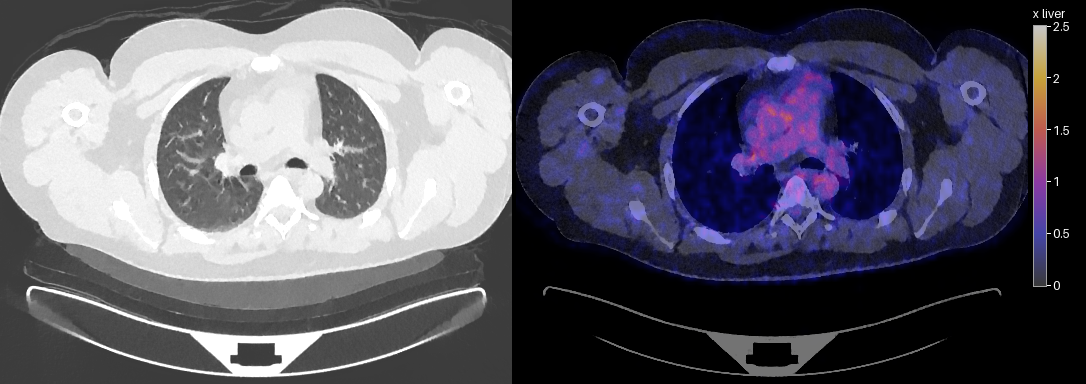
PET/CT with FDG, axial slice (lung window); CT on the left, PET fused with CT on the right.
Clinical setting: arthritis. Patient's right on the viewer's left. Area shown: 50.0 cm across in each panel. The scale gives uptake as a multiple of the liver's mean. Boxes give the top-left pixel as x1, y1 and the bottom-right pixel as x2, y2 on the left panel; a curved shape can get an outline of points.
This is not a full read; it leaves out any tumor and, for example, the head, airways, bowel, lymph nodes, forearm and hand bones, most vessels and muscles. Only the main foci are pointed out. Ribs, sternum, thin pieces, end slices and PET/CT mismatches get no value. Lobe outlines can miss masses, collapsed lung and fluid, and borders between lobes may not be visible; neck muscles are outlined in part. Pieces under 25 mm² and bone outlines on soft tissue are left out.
Chest.
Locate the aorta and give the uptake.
At x1=241 y1=101 x2=272 y2=133 and x1=299 y1=174 x2=323 y2=199; mean uptake 0.9 times the liver's.
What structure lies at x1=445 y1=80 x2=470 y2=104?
Left humerus, mean uptake 0.3 times the liver's.
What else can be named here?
Right ribs: x1=160 y1=81 x2=194 y2=120 and x1=149 y1=165 x2=159 y2=200 and x1=255 y1=204 x2=267 y2=223 and x1=181 y1=229 x2=214 y2=243
Left ribs: x1=360 y1=90 x2=388 y2=132 and x1=386 y1=169 x2=394 y2=194 and x1=296 y1=200 x2=317 y2=219 and x1=361 y1=210 x2=379 y2=226
Right lower lobe: x1=189 y1=178 x2=263 y2=233; mean uptake 0.3 times the liver's
Left scapula: outline 428,180 435,181 435,194 421,207 407,233 401,236 411,218 424,202 425,184
Sternum: x1=252 y1=55 x2=280 y2=70
Right scapula: outline 116,201 123,201 126,204 132,222 147,240 155,244 155,248 138,236 138,232 131,223 116,216 113,209 113,204; mean uptake 0.3 times the liver's
Left upper lobe: x1=316 y1=72 x2=386 y2=197; mean uptake 0.2 times the liver's
Left lower lobe: x1=316 y1=178 x2=378 y2=219; mean uptake 0.3 times the liver's
Left deep back muscles: x1=289 y1=224 x2=327 y2=245; mean uptake 0.2 times the liver's
Right deep back muscles: x1=241 y1=227 x2=279 y2=248; mean uptake 0.3 times the liver's
Vertebrae (parts of two levels): x1=264 y1=177 x2=297 y2=208 and x1=290 y1=212 x2=300 y2=222 and x1=267 y1=214 x2=277 y2=223 and x1=305 y1=223 x2=317 y2=229 and x1=276 y1=226 x2=289 y2=239 and x1=253 y1=229 x2=261 y2=237; mean uptake 0.7 times the liver's
Right upper lobe: x1=156 y1=75 x2=237 y2=223; mean uptake 0.2 times the liver's
Pulmonary artery: outline 283,93 296,95 302,101 300,129 303,138 328,159 328,171 318,171 295,154 290,146 283,146 260,161 231,163 232,158 274,129 272,99; mean uptake 0.8 times the liver's
Right humerus: x1=61 y1=101 x2=88 y2=125; mean uptake 0.3 times the liver's